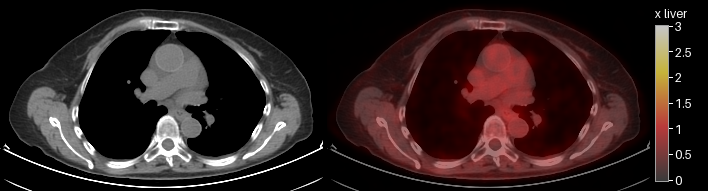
FDG PET/CT, transverse slice; CT on the left, PET fused with CT on the right.
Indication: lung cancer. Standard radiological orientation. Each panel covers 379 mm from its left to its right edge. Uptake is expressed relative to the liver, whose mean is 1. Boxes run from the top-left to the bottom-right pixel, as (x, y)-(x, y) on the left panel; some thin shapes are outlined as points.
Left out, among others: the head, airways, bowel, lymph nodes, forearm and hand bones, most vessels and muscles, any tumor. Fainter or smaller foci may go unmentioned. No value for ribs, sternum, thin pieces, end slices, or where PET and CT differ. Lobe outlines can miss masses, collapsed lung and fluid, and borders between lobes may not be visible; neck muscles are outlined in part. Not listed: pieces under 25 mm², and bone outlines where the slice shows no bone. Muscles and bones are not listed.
Thoracic level.
Left lower lobe (188, 110)-(255, 157): mean uptake 0.3 times the liver's. Right lower lobe (83, 105)-(166, 158): mean uptake 0.3 times the liver's. Left upper lobe (176, 32)-(264, 124): mean uptake 0.2 times the liver's. Right upper lobe, (79, 29)-(169, 130), mean uptake 0.2 times the liver's. The aorta is at (154, 44)-(183, 71) and (180, 117)-(201, 137), mean uptake 0.8 times the liver's. The pulmonary artery is at (142, 61)-(199, 99) and (208, 116)-(213, 123), mean uptake 0.8 times the liver's.